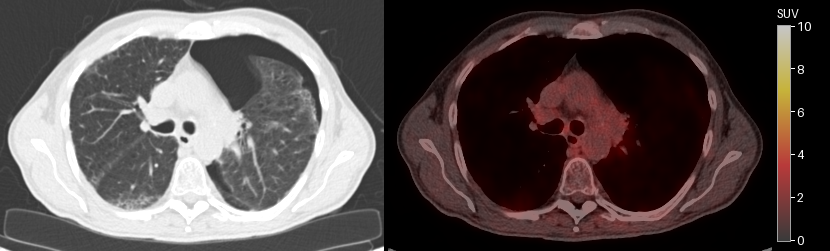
FDG PET/CT, transverse slice (lung window); left: CT; right: fused PET/CT.
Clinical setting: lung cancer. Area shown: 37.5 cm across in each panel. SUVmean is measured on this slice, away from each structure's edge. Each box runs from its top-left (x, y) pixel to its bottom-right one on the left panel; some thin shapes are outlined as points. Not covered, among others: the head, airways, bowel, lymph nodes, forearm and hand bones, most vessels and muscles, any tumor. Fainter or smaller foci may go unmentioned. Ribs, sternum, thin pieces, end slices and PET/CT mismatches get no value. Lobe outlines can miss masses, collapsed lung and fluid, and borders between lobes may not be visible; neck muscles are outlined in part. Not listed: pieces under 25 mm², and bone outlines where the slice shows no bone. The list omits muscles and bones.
The slice passes through the chest.
Structures:
- Left lower lobe: (226, 200) to (249, 209)
- Right lower lobe: (92, 137) to (177, 209); SUVmean 0.5
- Left upper lobe: (213, 55) to (319, 209); SUVmean 0.6
- Right upper lobe: (70, 37) to (189, 183); SUVmean 0.4
- Aorta: (176, 73) to (208, 112) and (193, 124) to (222, 160); SUVmean 1.5
- Pulmonary artery: (216, 113) to (226, 131) and (150, 113) to (163, 122)